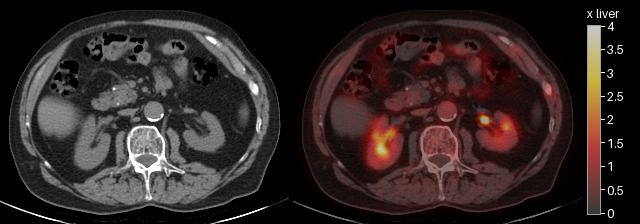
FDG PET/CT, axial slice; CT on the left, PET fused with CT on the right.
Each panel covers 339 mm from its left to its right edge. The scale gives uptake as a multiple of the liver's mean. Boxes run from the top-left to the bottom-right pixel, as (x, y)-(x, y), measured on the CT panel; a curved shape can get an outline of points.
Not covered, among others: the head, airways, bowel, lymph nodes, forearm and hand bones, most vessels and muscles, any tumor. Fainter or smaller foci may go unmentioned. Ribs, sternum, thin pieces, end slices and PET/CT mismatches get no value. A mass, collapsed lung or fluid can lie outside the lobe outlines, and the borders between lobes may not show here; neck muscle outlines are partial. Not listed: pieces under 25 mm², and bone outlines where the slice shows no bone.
Abdomen.
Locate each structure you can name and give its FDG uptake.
| Structure | Location | Uptake |
|---|---|---|
| left kidney | (183, 111)-(223, 151) | - |
| right kidney | (74, 117)-(110, 169) | mean uptake 1.7 times the liver's |
| liver | (37, 96)-(77, 137) | - |
| pancreas | (110, 83)-(136, 105) | mean uptake 0.5 times the liver's |
| spleen | (239, 105)-(247, 122) | - |
| aorta | (143, 102)-(163, 120) | mean uptake 0.8 times the liver's |
| inferior vena cava | (119, 108)-(133, 115) | - |
| left deep back muscles | (153, 172)-(214, 202) | mean uptake 0.3 times the liver's |
| right deep back muscles | (82, 176)-(143, 202) | mean uptake 0.4 times the liver's |
| left psoas | (168, 131)-(180, 160) | - |
| right psoas | (115, 135)-(123, 160) | - |
| vertebra | outline (137, 126) (155, 127) (163, 139) (165, 160) (183, 171) (166, 174) (163, 169) (153, 170) (148, 178) (149, 199) (146, 198) (144, 175) (136, 171) (133, 165) (121, 169) (130, 157) (128, 134) | mean uptake 0.7 times the liver's |
| left ribs | (250, 83)-(258, 93) and (256, 118)-(260, 131) and (240, 155)-(246, 161) | - |
On PET there is increased uptake at (187, 115)-(196, 124) and (211, 124)-(215, 129), in or next to the left kidney (highest among them: peak over 4 x liver, where the scale ends). Increased uptake in or close to the right kidney lies at (80, 130)-(100, 156); peak over 4 x liver, where the scale ends.